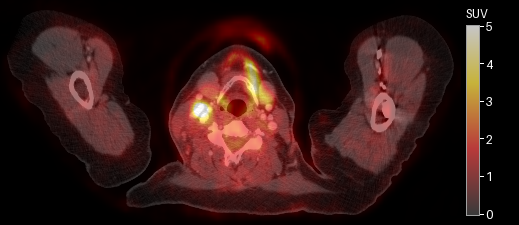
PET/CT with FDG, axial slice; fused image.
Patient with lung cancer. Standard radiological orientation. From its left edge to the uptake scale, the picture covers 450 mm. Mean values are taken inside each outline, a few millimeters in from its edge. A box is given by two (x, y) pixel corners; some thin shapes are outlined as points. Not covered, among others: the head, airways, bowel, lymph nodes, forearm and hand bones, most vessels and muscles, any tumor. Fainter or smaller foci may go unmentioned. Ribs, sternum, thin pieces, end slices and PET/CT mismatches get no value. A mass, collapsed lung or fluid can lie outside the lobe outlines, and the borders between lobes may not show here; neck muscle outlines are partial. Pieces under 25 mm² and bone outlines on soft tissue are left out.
The slice passes through the middle of the neck.
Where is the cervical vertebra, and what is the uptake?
At (223, 120)-(247, 135) and outline (214, 124) (217, 125) (225, 146) (232, 153) (240, 150) (250, 139) (256, 142) (261, 140) (262, 143) (256, 149) (247, 147) (237, 162) (230, 161) (226, 164) (226, 150) (209, 139) (212, 132) (210, 127); mean SUV 2.2.
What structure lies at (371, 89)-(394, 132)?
Left humerus, mean SUV 1.1.
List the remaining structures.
Right humerus: (69, 70)-(93, 109); mean SUV 0.8
Focal uptake in the middle of the neck, right of the midline, in front of the spine, at (193, 102)-(210, 119): peak above the display maximum of SUV 5. Focal uptake in the middle of the neck, left of the midline, in front of the spine, at (247, 62)-(260, 94): SUV up to 4.7 here.